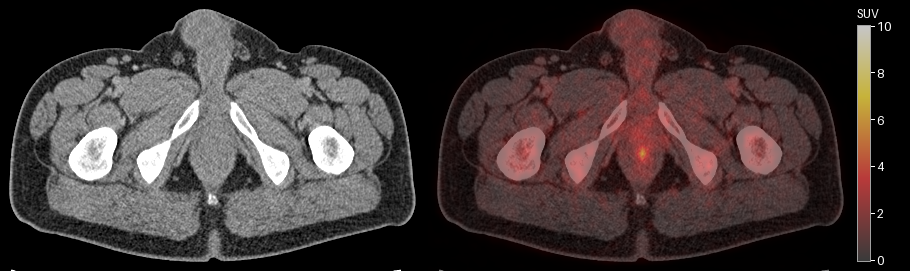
FDG PET/CT, axial slice; CT on the left, PET fused with CT on the right.
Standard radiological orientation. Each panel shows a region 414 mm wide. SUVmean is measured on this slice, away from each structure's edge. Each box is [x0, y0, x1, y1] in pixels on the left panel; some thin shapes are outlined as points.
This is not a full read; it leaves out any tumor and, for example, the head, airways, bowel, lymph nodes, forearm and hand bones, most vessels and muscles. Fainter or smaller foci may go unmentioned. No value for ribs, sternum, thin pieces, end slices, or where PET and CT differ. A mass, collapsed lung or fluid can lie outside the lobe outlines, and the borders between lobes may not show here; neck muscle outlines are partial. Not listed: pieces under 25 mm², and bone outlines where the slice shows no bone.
Pelvis.
Left gluteus maximus [228, 178, 375, 236]: mean SUV 0.6. Right gluteus maximus, [53, 180, 195, 237], mean SUV 0.6. Left iliopsoas muscle [310, 106, 330, 123]: mean SUV 0.9. Right iliopsoas muscle, [90, 103, 116, 123], mean SUV 1.1. Left ischiopubic ramus and ischium outline 230,103 237,104 262,143 286,155 289,166 280,183 270,179 258,150 245,139 231,119: mean SUV 2.0. Right ischiopubic ramus and ischium, outline 194,101 198,101 197,117 189,128 170,141 160,172 152,182 147,182 139,169 139,155 169,140 174,126, mean SUV 1.9. Coccyx or lowest sacrum: [208, 195, 217, 203]. Left femur, [308, 126, 353, 173], mean SUV 1.7. Right femur [69, 127, 116, 179]: mean SUV 1.8.
There is increased uptake outside the named organs at [211, 148, 218, 158] (SUV up to 6.0 here).